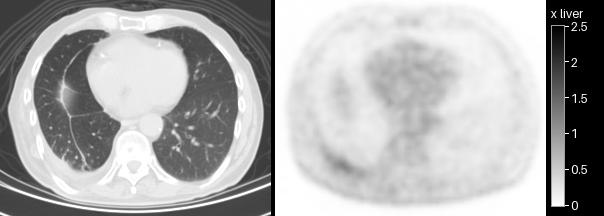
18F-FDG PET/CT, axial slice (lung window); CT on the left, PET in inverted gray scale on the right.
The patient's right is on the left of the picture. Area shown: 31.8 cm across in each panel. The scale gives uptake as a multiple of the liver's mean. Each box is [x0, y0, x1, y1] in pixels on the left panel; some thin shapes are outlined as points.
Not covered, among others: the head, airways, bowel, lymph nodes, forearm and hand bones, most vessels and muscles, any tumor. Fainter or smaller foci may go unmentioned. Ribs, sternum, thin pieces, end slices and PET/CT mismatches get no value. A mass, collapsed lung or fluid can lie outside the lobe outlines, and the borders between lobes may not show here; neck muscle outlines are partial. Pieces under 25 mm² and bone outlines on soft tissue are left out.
Thoracic level.
Left lower lobe, [153, 81, 238, 182], mean uptake 0.2 times the liver's. The right lower lobe is at [34, 63, 120, 184], mean uptake 0.3 times the liver's. Right middle lobe [43, 29, 108, 88]: mean uptake 0.1 times the liver's. Left upper lobe [146, 26, 234, 98]: mean uptake 0.1 times the liver's. The myocardium is at outline 165,48 179,51 186,64 184,86 180,94 169,103 162,103 160,100 173,89 177,80 178,68 171,57 162,57 148,70 133,72 141,62 157,50, mean uptake 0.6 times the liver's. The left atrium is at [119, 87, 159, 114], mean uptake 0.7 times the liver's. Right atrium, [85, 58, 122, 105], mean uptake 0.7 times the liver's. Left ventricle, [130, 57, 177, 99], mean uptake 0.7 times the liver's. The right ventricle is at [108, 38, 157, 74], mean uptake 0.6 times the liver's. Aorta [140, 113, 162, 135]: mean uptake 0.8 times the liver's. The left deep back muscles are at [138, 178, 176, 194], mean uptake 0.5 times the liver's. Right deep back muscles [98, 180, 129, 195]: mean uptake 0.6 times the liver's. The sternum is at [118, 16, 145, 29]. The vertebrae (parts of two levels) are at [116, 131, 149, 172] and [118, 172, 146, 184]. Right ribs: [31, 58, 40, 75] and [24, 90, 30, 103] and [30, 111, 35, 125] and [37, 137, 42, 158] and [98, 160, 118, 184] and [53, 177, 75, 193]. Left ribs: [217, 45, 231, 60] and [236, 74, 242, 88] and [238, 98, 244, 112] and [235, 121, 240, 138] and outline 151,156 154,158 158,167 173,178 177,182 176,184 170,183 158,176 149,164 and [200, 158, 229, 187].